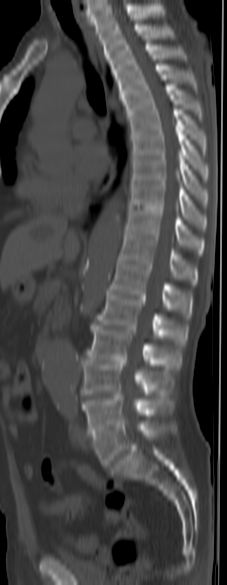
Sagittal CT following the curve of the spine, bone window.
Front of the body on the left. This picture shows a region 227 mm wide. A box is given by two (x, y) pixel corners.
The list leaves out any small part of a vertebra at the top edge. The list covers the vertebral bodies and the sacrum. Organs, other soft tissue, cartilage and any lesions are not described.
C7: (88, 0)-(105, 10) (only partly shown). The T1 vertebra is at (92, 10)-(114, 31). T2: (101, 30)-(123, 49). T3: (109, 49)-(134, 69). T4: (117, 70)-(143, 91). T5: (124, 89)-(152, 114). T6 at (130, 110)-(160, 134). T7: (132, 135)-(164, 154). T8: (133, 160)-(165, 179). T9 at (131, 185)-(164, 209). The T10 vertebra is at (128, 210)-(159, 234). The T11 vertebra is at (121, 235)-(156, 264). T12: (112, 265)-(148, 294). L1 at (102, 295)-(141, 326). The L2 vertebra is at (92, 329)-(129, 361). L3: (83, 365)-(120, 394). L4: (85, 398)-(122, 434). The L5 vertebra is at (96, 428)-(127, 461). The sacrum and coccyx are at (111, 445)-(197, 574).